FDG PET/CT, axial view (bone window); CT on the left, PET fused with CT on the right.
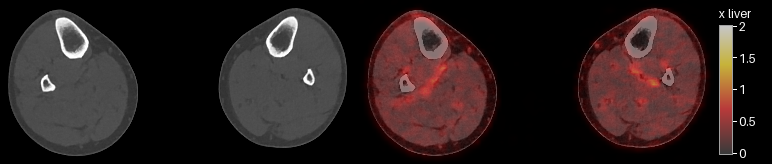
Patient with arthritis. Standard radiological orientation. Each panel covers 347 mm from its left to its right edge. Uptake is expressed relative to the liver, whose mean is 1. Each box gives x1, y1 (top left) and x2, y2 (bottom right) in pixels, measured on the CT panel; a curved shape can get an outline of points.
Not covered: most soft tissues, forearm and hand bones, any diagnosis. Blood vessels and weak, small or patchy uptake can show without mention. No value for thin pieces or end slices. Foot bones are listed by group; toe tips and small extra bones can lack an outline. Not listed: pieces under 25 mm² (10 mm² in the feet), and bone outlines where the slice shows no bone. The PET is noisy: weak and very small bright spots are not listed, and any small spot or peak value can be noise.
Lower legs.
Left fibula: x1=303 y1=67 x2=315 y2=85. Right fibula at x1=41 y1=74 x2=55 y2=91. Left tibia, x1=266 y1=15 x2=298 y2=57, mean uptake 0.1 times the liver's. Right tibia x1=54 y1=15 x2=89 y2=59: mean uptake 0.1 times the liver's.